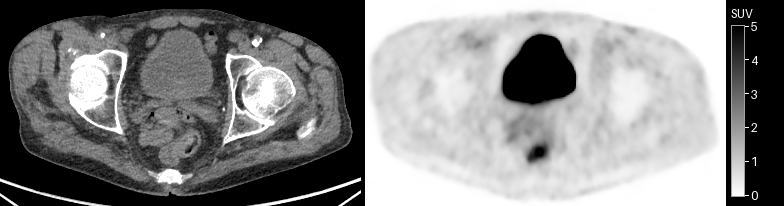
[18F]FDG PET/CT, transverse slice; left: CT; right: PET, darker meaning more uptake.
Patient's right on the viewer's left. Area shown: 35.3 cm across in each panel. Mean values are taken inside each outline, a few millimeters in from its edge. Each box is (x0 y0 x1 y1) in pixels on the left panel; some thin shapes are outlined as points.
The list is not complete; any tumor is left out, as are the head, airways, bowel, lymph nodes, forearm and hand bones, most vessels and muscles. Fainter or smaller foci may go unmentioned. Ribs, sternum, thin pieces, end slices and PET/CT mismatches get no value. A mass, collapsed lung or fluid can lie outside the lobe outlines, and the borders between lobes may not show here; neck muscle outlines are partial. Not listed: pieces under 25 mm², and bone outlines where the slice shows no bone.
The slice passes through the pelvis.
Outlined structures:
Bladder: (141 30 212 100); peak above the display maximum of SUV 5
Left external iliac or femoral artery: (251 36 261 46)
Right external iliac or femoral artery: (96 31 104 38)
Left external iliac or femoral vein: (238 40 250 52)
Right external iliac or femoral vein: (105 35 118 46)
Left gluteus maximus: outline 328,130 333,132 332,137 309,152 240,167 211,179 200,177 204,169 240,152 301,140; mean SUV 0.8
Right gluteus maximus: outline 32,114 60,123 83,139 112,149 136,164 143,171 143,178 135,179 90,157 50,147 33,129; mean SUV 0.9
Right gluteus medius: (12 46 46 111); mean SUV 0.8
Left gluteus minimus: (302 91 310 110)
Right gluteus minimus: outline 46,49 50,51 52,71 72,109 70,112 51,99 42,78 42,57; mean SUV 0.8
Left iliopsoas muscle: (257 40 292 62); mean SUV 0.9
Right iliopsoas muscle: (62 25 102 52); mean SUV 1.0
Left pelvic bone around the acetabulum: (223 54 273 143); mean SUV 1.0
Right iliac bone and acetabulum: (70 49 126 133); mean SUV 0.8
Sacrum: (152 170 189 182); mean SUV 0.6
Left femur: (242 66 295 118) and (300 122 313 137); mean SUV 0.4
Right femur: (69 66 107 100); mean SUV 0.4
Further areas of uptake in the abdomen or pelvis: (164 146 180 159); peak above the display maximum of SUV 5.